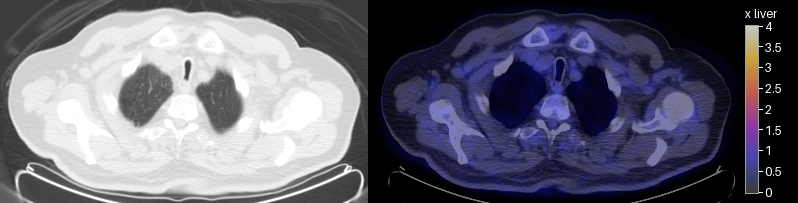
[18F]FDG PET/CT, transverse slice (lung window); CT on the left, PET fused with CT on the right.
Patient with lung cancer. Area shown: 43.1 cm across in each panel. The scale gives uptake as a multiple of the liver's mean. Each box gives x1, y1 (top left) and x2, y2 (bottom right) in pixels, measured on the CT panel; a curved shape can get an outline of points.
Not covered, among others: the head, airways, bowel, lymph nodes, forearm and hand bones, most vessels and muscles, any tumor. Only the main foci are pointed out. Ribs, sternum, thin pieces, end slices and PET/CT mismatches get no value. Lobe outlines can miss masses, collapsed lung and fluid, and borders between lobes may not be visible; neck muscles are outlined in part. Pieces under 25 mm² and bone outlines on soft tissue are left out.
Lower neck and top of the chest.
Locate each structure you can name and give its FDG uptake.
Left upper lobe, x1=196 y1=68 x2=243 y2=134, mean uptake 0.2 times the liver's. Right upper lobe, x1=119 y1=63 x2=173 y2=127, mean uptake 0.3 times the liver's. Left deep back muscles, x1=183 y1=133 x2=206 y2=156, mean uptake 0.5 times the liver's. Right deep back muscles x1=150 y1=130 x2=174 y2=154: mean uptake 0.5 times the liver's. Left clavicle x1=199 y1=32 x2=224 y2=52: mean uptake 0.6 times the liver's. Right clavicle, x1=150 y1=28 x2=175 y2=46, mean uptake 0.6 times the liver's. Left humerus, x1=287 y1=92 x2=321 y2=126, mean uptake 0.3 times the liver's. The left scapula is at outline 285,108 292,120 302,127 286,134 295,148 282,164 278,164 276,159 285,146 284,136 280,132 263,130 261,123 279,120, mean uptake 0.5 times the liver's. Right scapula, outline 68,100 77,101 83,113 109,135 93,134 89,137 88,147 94,158 92,163 86,160 78,141 76,126 63,121 59,116 59,106, mean uptake 0.5 times the liver's. The vertebrae (parts of two levels) are at x1=168 y1=95 x2=197 y2=119 and x1=165 y1=120 x2=172 y2=127 and x1=188 y1=124 x2=195 y2=128 and x1=174 y1=126 x2=196 y2=142 and x1=148 y1=127 x2=164 y2=138, mean uptake 0.7 times the liver's. The right ribs are at x1=122 y1=55 x2=140 y2=77 and x1=106 y1=96 x2=117 y2=113. Left ribs: x1=234 y1=71 x2=247 y2=96 and x1=237 y1=118 x2=249 y2=132.